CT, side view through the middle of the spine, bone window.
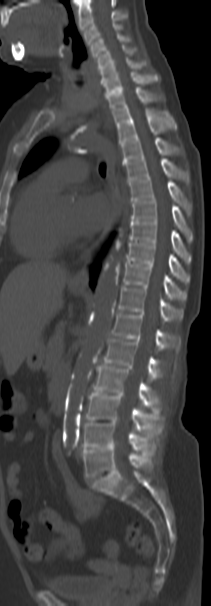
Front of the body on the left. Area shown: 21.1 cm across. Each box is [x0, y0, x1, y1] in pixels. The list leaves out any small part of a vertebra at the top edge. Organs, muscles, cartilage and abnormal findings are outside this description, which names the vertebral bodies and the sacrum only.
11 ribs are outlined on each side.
Numbering runs down from C1 and counts 12 vertebrae as thoracic, with or without ribs. That leaves five lumbar vertebrae above the sacrum. Such a spine can be numbered in other ways too.
The vertebral bodies shown are:
C2: [78, 0, 92, 29] (cut by the top edge)
C3: [85, 28, 98, 40]
C4: [91, 42, 103, 53]
C5: [98, 54, 110, 67]
C6: [102, 66, 114, 80]
C7: [106, 78, 120, 92]
T1: [109, 93, 124, 104]
T2: [112, 108, 130, 123]
T3: [117, 124, 134, 141]
T4: [121, 141, 142, 158]
T5: [126, 160, 147, 179]
T6: [131, 180, 152, 200]
T7: [134, 201, 155, 218]
T8: [132, 223, 155, 241]
T9: [129, 243, 153, 263]
T10: [125, 264, 149, 284]
T11: [120, 288, 145, 311]
T12: [114, 315, 141, 338]
L1: [106, 339, 136, 365]
L2: [96, 366, 125, 391]
L3: [88, 393, 117, 419]
L4: [84, 423, 113, 446]
L5: [84, 447, 113, 476]
Sacrum and coccyx: [92, 468, 175, 590]